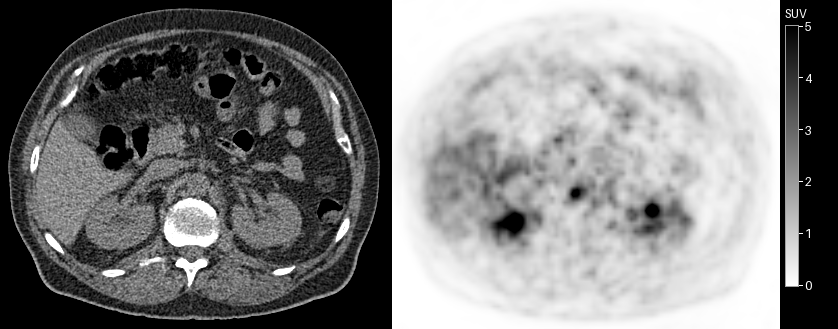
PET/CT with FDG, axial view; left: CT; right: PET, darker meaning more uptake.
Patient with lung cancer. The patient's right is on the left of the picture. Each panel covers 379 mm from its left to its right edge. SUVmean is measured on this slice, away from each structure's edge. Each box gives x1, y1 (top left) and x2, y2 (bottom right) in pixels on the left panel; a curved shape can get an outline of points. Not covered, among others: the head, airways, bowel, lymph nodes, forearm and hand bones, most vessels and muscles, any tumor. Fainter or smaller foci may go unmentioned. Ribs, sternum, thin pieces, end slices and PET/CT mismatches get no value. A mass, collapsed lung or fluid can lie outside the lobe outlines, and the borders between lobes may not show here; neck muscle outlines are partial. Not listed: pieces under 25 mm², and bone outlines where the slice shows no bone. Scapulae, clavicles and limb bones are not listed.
The slice passes through the abdomen.
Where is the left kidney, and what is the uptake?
At x1=232 y1=191 x2=300 y2=247; SUVmean about 2.5.
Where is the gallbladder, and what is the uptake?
At x1=64 y1=111 x2=96 y2=139; SUVmean about 1.5.
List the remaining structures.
Right kidney: x1=86 y1=196 x2=154 y2=249; SUVmean about 3.4
Pancreas: x1=149 y1=123 x2=185 y2=153; SUVmean about 1.9
Right deep back muscles: x1=101 y1=268 x2=183 y2=299; SUVmean about 0.7
Liver: x1=37 y1=119 x2=131 y2=244; SUVmean about 2.1
Right ribs: x1=63 y1=93 x2=72 y2=102 and x1=30 y1=145 x2=39 y2=170 and x1=46 y1=233 x2=62 y2=252 and x1=139 y1=260 x2=148 y2=266 and x1=103 y1=270 x2=122 y2=275
Inferior vena cava: x1=146 y1=159 x2=177 y2=178; SUVmean about 1.6
Left ribs: x1=338 y1=134 x2=350 y2=152 and x1=337 y1=219 x2=348 y2=239 and x1=275 y1=267 x2=294 y2=273
Left psoas: x1=220 y1=228 x2=231 y2=249
Right psoas: x1=155 y1=239 x2=160 y2=246
Aorta: x1=186 y1=173 x2=209 y2=195; SUVmean about 2.1
Vertebrae (parts of two levels): x1=173 y1=199 x2=215 y2=217 and x1=164 y1=225 x2=217 y2=246 and outline 181,259 188,264 196,261 206,262 206,266 199,267 195,271 189,286 184,268 176,266 176,262
Left deep back muscles: x1=197 y1=263 x2=274 y2=301; SUVmean about 0.8
Increased uptake in or close to the left kidney lies at x1=253 y1=203 x2=267 y2=218; peak over SUV 5, where the scale ends. On PET there is increased uptake at x1=102 y1=211 x2=132 y2=235, in or next to the right kidney (peak over SUV 5, where the scale ends).
There is also increased uptake at x1=179 y1=188 x2=189 y2=198 (peak over SUV 5, where the scale ends).